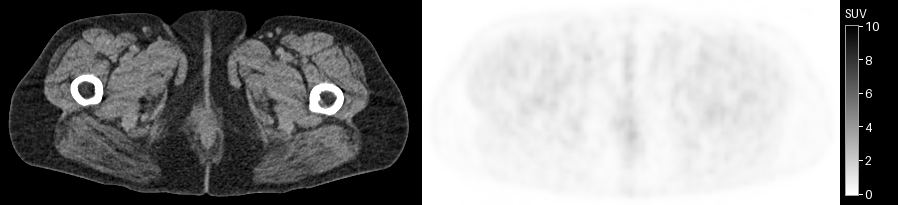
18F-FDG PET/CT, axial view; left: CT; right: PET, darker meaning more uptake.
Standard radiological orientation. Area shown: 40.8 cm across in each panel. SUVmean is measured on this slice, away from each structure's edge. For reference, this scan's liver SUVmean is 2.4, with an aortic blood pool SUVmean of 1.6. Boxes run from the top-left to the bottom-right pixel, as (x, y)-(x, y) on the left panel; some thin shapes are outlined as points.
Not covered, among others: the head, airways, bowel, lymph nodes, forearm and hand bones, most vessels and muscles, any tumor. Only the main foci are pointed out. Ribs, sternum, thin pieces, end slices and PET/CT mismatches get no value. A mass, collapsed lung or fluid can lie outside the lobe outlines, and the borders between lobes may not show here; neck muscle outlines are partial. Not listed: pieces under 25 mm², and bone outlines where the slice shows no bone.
Level of the upper thighs, below the pelvic bones.
On this slice:
- Left gluteus maximus: (261, 126)-(351, 177); SUVmean 0.6
- Right gluteus maximus: (60, 119)-(153, 174); SUVmean 0.5
- Left femur: (309, 83)-(343, 114); SUVmean 1.1
- Right femur: (70, 74)-(102, 105); SUVmean 0.8